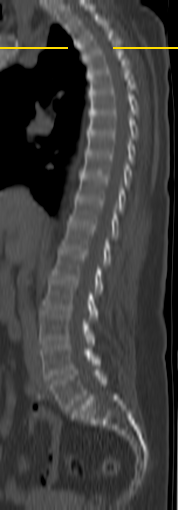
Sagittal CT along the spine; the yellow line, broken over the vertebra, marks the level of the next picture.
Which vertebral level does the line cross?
The line runs through the body of T3.
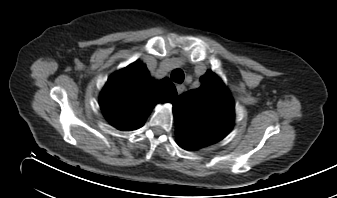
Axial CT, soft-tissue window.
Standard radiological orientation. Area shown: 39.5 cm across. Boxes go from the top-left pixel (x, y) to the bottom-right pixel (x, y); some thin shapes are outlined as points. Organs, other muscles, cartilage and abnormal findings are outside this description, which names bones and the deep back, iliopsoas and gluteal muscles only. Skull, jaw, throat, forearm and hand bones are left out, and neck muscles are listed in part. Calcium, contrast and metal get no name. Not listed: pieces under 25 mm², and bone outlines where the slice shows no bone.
Structures:
- T3: (150, 105) to (172, 131) and (146, 135) to (165, 158)
- Part of T4: (130, 134) to (144, 141) and (166, 145) to (174, 154) and (146, 130) to (152, 136) and (159, 135) to (165, 138)
- Left rib 1: (208, 50) to (226, 83)
- Left rib 2: (235, 103) to (241, 120)
- Left rib 3: (221, 131) to (234, 145)
- Left rib 4: outline (169, 132) (174, 143) (181, 150) (199, 157) (189, 158) (177, 155) (169, 143)
- Right rib 1: (118, 51) to (140, 68)
- Right rib 2: (97, 78) to (105, 88)
- Right rib 3: (91, 100) to (98, 112)
- Right rib 4: outline (99, 123) (127, 132) (139, 130) (146, 124) (148, 126) (140, 133) (128, 134) (126, 137) (123, 137) (105, 130)
- Sternum: (184, 37) to (201, 50)
- Left clavicle: (190, 45) to (207, 61)
- Right clavicle: (144, 37) to (165, 55)
- Left scapula: outline (275, 124) (279, 126) (278, 132) (269, 136) (263, 146) (250, 157) (248, 169) (234, 171) (234, 166) (229, 164) (233, 165) (233, 160) (210, 163) (217, 156) (233, 152) (244, 153) (254, 148) (266, 128)
- Right scapula: outline (55, 86) (65, 89) (79, 119) (104, 136) (108, 145) (80, 124) (69, 126) (74, 143) (64, 138) (59, 123) (61, 107) (50, 96) (51, 89)
- Left paraspinal muscles: (155, 145) to (172, 160)
- Right paraspinal muscles: (126, 140) to (148, 155)